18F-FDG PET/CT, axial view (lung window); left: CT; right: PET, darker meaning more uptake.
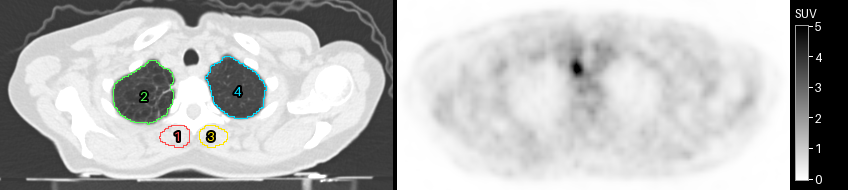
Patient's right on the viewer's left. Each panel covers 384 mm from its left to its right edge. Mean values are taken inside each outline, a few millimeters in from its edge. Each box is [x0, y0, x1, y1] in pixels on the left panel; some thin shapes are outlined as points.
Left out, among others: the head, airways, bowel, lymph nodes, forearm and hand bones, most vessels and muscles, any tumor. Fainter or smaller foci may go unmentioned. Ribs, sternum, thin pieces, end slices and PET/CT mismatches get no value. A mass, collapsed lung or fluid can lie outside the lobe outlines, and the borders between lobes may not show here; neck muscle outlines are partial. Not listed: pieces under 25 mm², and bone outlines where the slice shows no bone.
Lower neck and top of the chest.
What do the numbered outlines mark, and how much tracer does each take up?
1: right deep back muscles, SUVmean 0.9
2: right upper lobe, SUVmean 0.4
3: left deep back muscles, SUVmean 0.8
4: left upper lobe, SUVmean 0.4
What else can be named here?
Left thyroid lobe: [192, 38, 202, 46]
Right thyroid lobe: [183, 39, 191, 45]
Left clavicle: [235, 33, 259, 55]
Right clavicle: [134, 22, 167, 50]; SUVmean 0.9
Left humerus: [314, 65, 352, 107]; SUVmean 0.5
Left scapula: [287, 89, 330, 114] and [305, 121, 331, 147]; SUVmean 0.6
Right scapula: outline 66,87 76,90 94,124 102,131 90,130 85,134 90,157 82,153 82,146 71,130 72,115 56,106 59,92; SUVmean 0.8
Vertebrae (parts of two levels): [177, 77, 209, 101] and outline 184,103 188,119 195,120 202,113 204,105 208,111 223,120 223,124 204,122 195,131 183,122 168,124 168,117 173,116; SUVmean 1.8
Right ribs: [130, 62, 141, 70] and [103, 80, 112, 91] and [172, 99, 178, 110] and [102, 100, 115, 116]
Left ribs: [245, 60, 256, 68] and [267, 77, 276, 90] and [208, 101, 229, 122] and [257, 103, 275, 118]
Focal uptake in the lower neck or upper chest, near the midline, next to the right upper lobe, at [174, 59, 185, 75]: peak above SUV 5, the top of the scale.